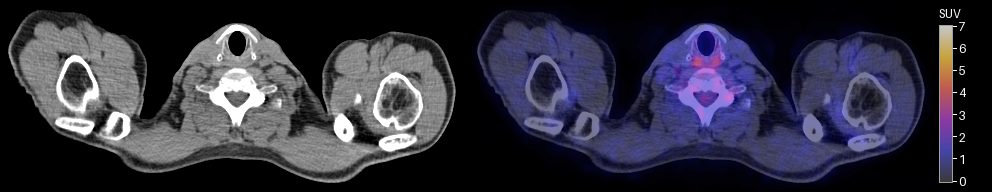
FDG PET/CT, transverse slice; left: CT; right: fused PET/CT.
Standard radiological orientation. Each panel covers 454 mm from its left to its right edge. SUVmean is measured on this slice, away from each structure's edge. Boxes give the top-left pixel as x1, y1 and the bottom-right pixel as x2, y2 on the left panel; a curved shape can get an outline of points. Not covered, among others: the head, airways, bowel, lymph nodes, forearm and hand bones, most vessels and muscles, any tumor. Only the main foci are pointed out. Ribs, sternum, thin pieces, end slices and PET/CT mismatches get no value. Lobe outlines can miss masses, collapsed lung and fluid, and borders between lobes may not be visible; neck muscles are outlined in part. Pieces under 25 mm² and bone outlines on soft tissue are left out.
Level of the lower cervical spine.
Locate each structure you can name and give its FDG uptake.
The right lobe of the thyroid is at x1=212 y1=57 x2=218 y2=65. Left paraspinal muscles (part), x1=244 y1=110 x2=272 y2=141, mean SUV 0.9. Right paraspinal muscles (part), x1=198 y1=106 x2=227 y2=138, mean SUV 0.9. The left clavicle is at x1=334 y1=113 x2=354 y2=140, mean SUV 0.6. Right clavicle x1=104 y1=112 x2=129 y2=139: mean SUV 0.4. Left humerus x1=373 y1=72 x2=422 y2=131: mean SUV 0.3. The right humerus is at x1=56 y1=55 x2=99 y2=116, mean SUV 0.4. Left scapula x1=380 y1=132 x2=414 y2=151 and x1=354 y1=94 x2=360 y2=104: mean SUV 0.8. Right scapula x1=56 y1=115 x2=93 y2=134: mean SUV 0.7. Vertebrae (parts of three levels) x1=228 y1=68 x2=244 y2=72 and outline 248,77 254,80 256,90 268,85 275,85 277,89 265,93 260,104 250,105 238,125 233,124 223,105 216,104 209,93 196,87 217,88 221,79 240,82 and x1=273 y1=99 x2=280 y2=105: mean SUV 2.0.